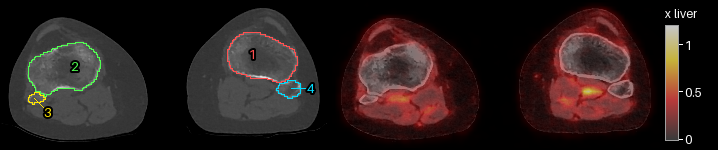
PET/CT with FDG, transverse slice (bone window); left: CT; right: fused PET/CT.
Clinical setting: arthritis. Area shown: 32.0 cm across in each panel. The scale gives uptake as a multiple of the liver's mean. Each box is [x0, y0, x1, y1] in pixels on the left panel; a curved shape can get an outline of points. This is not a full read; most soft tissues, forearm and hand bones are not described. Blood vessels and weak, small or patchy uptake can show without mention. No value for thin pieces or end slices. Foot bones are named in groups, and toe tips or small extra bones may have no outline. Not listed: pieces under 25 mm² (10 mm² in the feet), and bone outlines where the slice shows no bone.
At or near the knees.
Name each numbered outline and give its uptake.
1: left tibia, about 0.1 x liver
2: right tibia, about 0.1 x liver
3: right fibula
4: left fibula, about 0.1 x liver